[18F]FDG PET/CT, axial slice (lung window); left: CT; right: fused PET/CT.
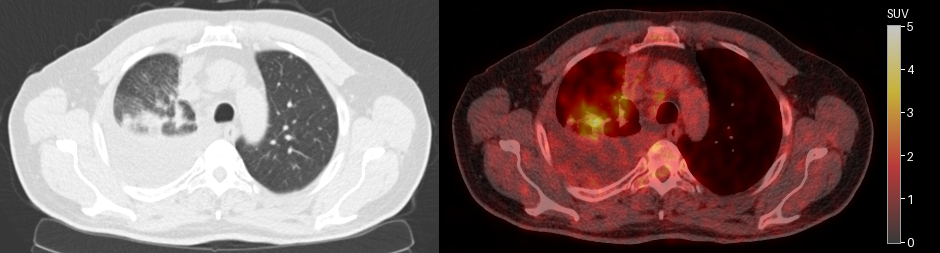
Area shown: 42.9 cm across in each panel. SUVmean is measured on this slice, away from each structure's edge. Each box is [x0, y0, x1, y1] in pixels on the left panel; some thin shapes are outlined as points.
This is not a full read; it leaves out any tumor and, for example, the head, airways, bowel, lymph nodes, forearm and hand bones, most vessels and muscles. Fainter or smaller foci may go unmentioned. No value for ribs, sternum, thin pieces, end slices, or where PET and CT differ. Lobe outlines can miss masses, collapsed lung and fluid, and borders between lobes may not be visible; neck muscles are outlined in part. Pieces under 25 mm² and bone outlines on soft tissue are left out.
Chest.
Anatomy and uptake:
Upper lobe of the left lung: [235, 50, 337, 192]; mean SUV 0.5
Aorta: [236, 88, 265, 133]; mean SUV 1.5
Left paraspinal muscles: [223, 190, 255, 215]; mean SUV 0.9
Right paraspinal muscles: [181, 188, 214, 213]; mean SUV 1.0
Left scapula: outline 371,148 382,148 383,153 365,164 361,182 338,208 341,216 353,217 316,227 317,217 331,209 358,183 364,154; mean SUV 1.1
Right scapula: outline 59,140 71,140 76,144 77,167 81,174 107,199 132,211 133,219 110,209 95,214 84,212 96,202 95,192 77,173 73,155 57,146; mean SUV 0.8
Sternum: [191, 27, 238, 50]
Vertebrae (parts of two levels): [204, 141, 237, 156] and [187, 159, 251, 193] and [216, 211, 219, 218]; mean SUV 1.8
Right ribs: [123, 48, 149, 70] and [95, 125, 106, 163] and outline 198,159 202,162 201,170 183,188 165,197 141,200 126,190 126,187 143,190 166,187 187,173
Left ribs: [280, 44, 305, 58] and [337, 99, 348, 135] and [312, 154, 342, 192] and [237, 160, 250, 179]
Focal uptake in the chest, right of the midline, at [146, 116, 157, 128]: SUV up to 4.2 here.